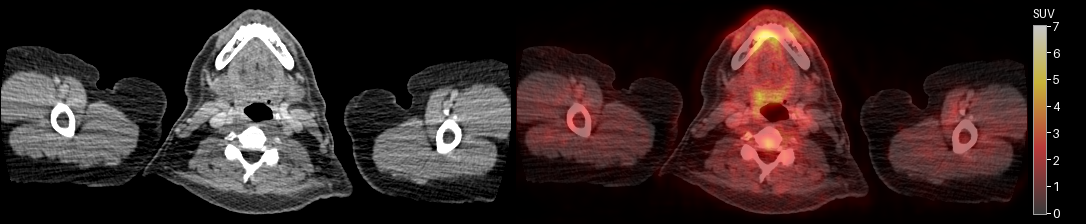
FDG PET/CT, axial slice; CT on the left, PET fused with CT on the right.
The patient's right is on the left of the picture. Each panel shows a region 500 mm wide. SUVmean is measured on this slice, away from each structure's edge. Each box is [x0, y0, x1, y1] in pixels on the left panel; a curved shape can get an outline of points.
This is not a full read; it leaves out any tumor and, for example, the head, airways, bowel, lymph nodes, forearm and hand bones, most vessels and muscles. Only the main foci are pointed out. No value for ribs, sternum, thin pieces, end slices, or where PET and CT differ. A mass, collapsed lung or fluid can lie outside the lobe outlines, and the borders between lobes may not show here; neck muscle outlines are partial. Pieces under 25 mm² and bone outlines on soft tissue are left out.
Level of the middle cervical spine.
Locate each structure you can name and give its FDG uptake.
On this slice:
Left deep back muscles (part): [255, 165, 279, 186]; SUVmean 1.6
Right deep back muscles (part): [215, 164, 237, 183]; SUVmean 1.4
Left humerus: [437, 117, 461, 153]; SUVmean 1.5
Right humerus: [51, 102, 74, 136]; SUVmean 1.6
Cervical vertebrae (parts of two levels): [227, 127, 264, 148] and outline 227,146 237,149 247,164 258,163 265,152 275,149 277,162 272,165 262,162 244,181 244,166 238,158 226,157 224,152; SUVmean 2.7
There is a focus of increased uptake at the level of the middle of the neck, over 4 cm in front of the spine, near the midline (peak SUV 5.6 in this picture), at [238, 30, 262, 51]. Focal uptake at the level of the middle of the neck, near the midline, in front of the spine, at [239, 91, 248, 105]: peak SUV 4.9 in this picture. Focal uptake at the level of the middle of the neck, over 4 cm in front of the spine, at [275, 28, 279, 34]: peak SUV 4.1 in this picture.